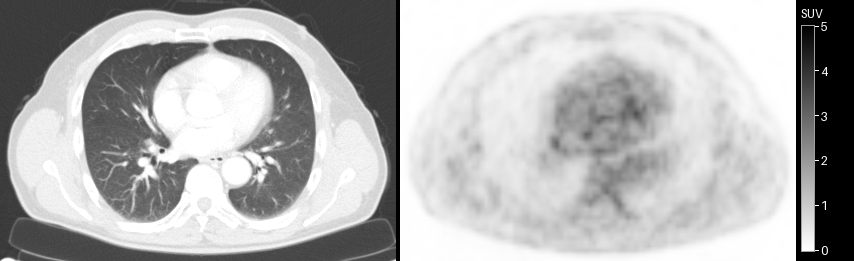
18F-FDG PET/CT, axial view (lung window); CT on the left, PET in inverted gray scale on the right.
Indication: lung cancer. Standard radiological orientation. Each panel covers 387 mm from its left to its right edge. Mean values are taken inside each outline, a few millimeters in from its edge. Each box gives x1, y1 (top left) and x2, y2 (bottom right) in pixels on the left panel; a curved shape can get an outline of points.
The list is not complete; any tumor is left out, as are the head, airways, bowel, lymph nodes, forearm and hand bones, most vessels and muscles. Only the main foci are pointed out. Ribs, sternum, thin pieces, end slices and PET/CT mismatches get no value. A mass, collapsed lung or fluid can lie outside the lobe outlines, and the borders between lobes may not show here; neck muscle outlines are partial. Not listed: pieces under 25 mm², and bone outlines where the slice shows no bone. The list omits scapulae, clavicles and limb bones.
The slice passes through the chest.
Structures:
Lower lobe of the left lung: x1=228 y1=122 x2=315 y2=219; mean SUV 0.8
Lower lobe of the right lung: x1=83 y1=128 x2=198 y2=222; mean SUV 0.7
Middle lobe of the right lung: x1=82 y1=43 x2=207 y2=138; mean SUV 0.4
Upper lobe of the left lung: x1=214 y1=38 x2=315 y2=138; mean SUV 0.4
Heart muscle: x1=220 y1=69 x2=271 y2=130; mean SUV 1.9
Left atrium: x1=175 y1=115 x2=238 y2=154; mean SUV 2.1
Right atrium: x1=154 y1=74 x2=185 y2=128; mean SUV 1.9
Left ventricle: x1=217 y1=99 x2=234 y2=121 and x1=248 y1=91 x2=253 y2=102
Right ventricle: x1=183 y1=54 x2=244 y2=90; mean SUV 1.5
Aorta: x1=186 y1=89 x2=219 y2=116 and x1=222 y1=157 x2=250 y2=185; mean SUV 2.0
Left paraspinal muscles: x1=208 y1=220 x2=239 y2=239; mean SUV 1.0
Right paraspinal muscles: x1=168 y1=220 x2=198 y2=239; mean SUV 1.2
Sternum: x1=175 y1=29 x2=209 y2=39
Vertebrae (parts of two levels): outline 195,166 207,166 219,175 221,193 218,205 236,222 234,227 209,213 212,200 205,194 196,200 199,211 192,211 181,225 175,225 191,205 191,192 186,188 186,182 and x1=197 y1=216 x2=207 y2=227; mean SUV 2.2
Right ribs: x1=100 y1=38 x2=128 y2=59 and x1=72 y1=88 x2=82 y2=114 and x1=74 y1=131 x2=82 y2=154 and x1=85 y1=175 x2=99 y2=206 and outline 185,191 189,202 172,226 152,231 126,230 122,227 121,223 153,223 164,219 177,206
Left ribs: x1=261 y1=31 x2=288 y2=50 and x1=311 y1=85 x2=321 y2=111 and x1=316 y1=133 x2=325 y2=155 and x1=308 y1=169 x2=319 y2=194 and outline 223,193 228,203 249,220 278,219 292,211 295,214 287,224 280,227 249,227 247,221 242,221 229,209 219,205